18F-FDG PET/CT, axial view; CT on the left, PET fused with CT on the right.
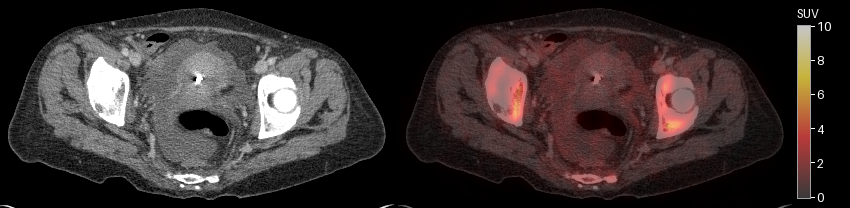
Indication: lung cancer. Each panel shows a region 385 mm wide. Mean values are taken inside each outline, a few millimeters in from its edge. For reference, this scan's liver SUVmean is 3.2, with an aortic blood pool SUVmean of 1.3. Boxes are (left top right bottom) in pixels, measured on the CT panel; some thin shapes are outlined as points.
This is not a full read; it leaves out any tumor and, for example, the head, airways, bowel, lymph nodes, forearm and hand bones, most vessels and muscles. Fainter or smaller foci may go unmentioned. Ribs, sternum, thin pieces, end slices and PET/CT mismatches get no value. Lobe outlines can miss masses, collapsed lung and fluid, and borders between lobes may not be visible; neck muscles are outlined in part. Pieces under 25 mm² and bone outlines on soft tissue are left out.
Pelvic level.
Anatomy and uptake:
- Urinary bladder: (159 40 232 80); peak SUV 1.6 in this picture
- Left external iliac or femoral artery: (268 57 274 65)
- Right external iliac or femoral artery: (121 47 128 56)
- Left external iliac or femoral vein: (254 60 267 72)
- Right external iliac or femoral vein: (129 52 140 65)
- Left gluteus maximus: outline 338,121 345,124 345,133 336,143 264,169 247,179 234,180 229,176 232,169 243,161 297,138 330,129; SUVmean 0.5
- Right gluteus maximus: outline 47,112 73,118 107,137 130,144 156,167 165,182 152,182 130,166 92,153 58,136 47,123; SUVmean 0.6
- Left gluteus medius: (311 75 344 129); SUVmean 0.5
- Right gluteus medius: (40 58 71 112); SUVmean 0.6
- Left gluteus minimus: (300 73 325 123); SUVmean 0.6
- Right gluteus minimus: (63 55 91 111); SUVmean 0.6
- Left iliopsoas: (271 52 310 76); SUVmean 1.0
- Right iliopsoas: (83 38 125 68); SUVmean 0.9
- Left ilium and acetabulum: (258 75 300 137); SUVmean 3.0
- Right ilium and acetabulum: (87 57 128 125); SUVmean 2.4
- Sacrum: (169 175 218 188)
- Left femur: (272 90 298 110)